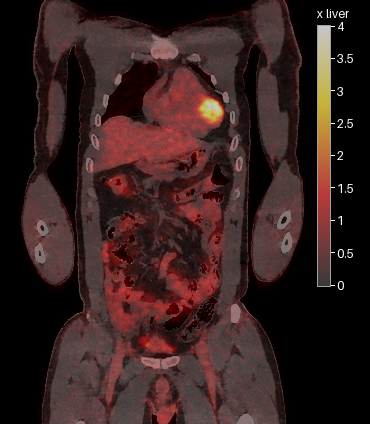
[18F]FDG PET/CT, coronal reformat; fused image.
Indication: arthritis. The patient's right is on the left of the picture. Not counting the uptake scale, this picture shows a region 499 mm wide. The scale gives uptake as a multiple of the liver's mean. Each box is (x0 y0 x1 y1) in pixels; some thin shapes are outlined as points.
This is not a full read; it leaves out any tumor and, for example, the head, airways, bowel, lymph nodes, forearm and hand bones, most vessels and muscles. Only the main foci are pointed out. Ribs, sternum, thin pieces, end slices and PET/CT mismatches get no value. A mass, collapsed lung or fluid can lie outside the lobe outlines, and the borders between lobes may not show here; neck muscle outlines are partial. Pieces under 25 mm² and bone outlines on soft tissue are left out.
The plane lies in the front part of the trunk.
| Structure | Location | Uptake |
|---|---|---|
| urinary bladder | (147 340 170 352) | peak uptake 2.0 times the liver's mean |
| liver | (95 115 205 169) | here 0.9 times the whole liver's mean |
| right middle lobe | (101 83 148 119) | mean uptake 0.2 times the liver's |
| left upper lobe | (192 64 211 83) | - |
| right upper lobe | (121 63 156 85) | mean uptake 0.2 times the liver's |
| pancreas | outline 152,175 170,175 172,176 172,178 155,178 147,187 143,183 143,180 146,178 151,178 | - |
| stomach | (136 145 209 177) | mean uptake 0.6 times the liver's |
| myocardium | (194 96 222 129) | mean uptake 1.9 times the liver's |
| right atrium | (143 90 159 117) | mean uptake 0.6 times the liver's |
| left ventricle | (205 109 217 123) | - |
| right ventricle | (157 69 207 135) | mean uptake 0.8 times the liver's |
| left external iliac or femoral artery | (199 338 205 352) | - |
| right external iliac or femoral artery | (110 344 119 368) | - |
| left external iliac or femoral vein | (195 343 204 364) | - |
| right femoral vein | (117 349 123 367) | - |
| left iliopsoas | (205 311 229 370) | mean uptake 0.2 times the liver's |
| right iliopsoas | (91 324 112 367) | mean uptake 0.3 times the liver's |
| left pubic bone near the pubic tubercle | (161 355 179 368) | mean uptake 0.7 times the liver's |
| left ilium | (231 303 239 322) | mean uptake 0.4 times the liver's |
| right pubic bone near the pubic tubercle | (140 358 159 368) | mean uptake 0.6 times the liver's |
| right ilium | (86 313 88 317) | - |
| left femur | (236 413 254 423) | mean uptake 0.2 times the liver's |
| right femur | (75 419 85 423) | - |
| sternum | (149 36 177 58) | - |
| right ribs | (131 53 132 58) and (115 74 119 84) and (102 94 107 105) and (94 114 99 125) and (91 134 96 148) and (85 158 91 172) | - |
| left ribs | (192 54 199 59) and (211 74 215 83) and (223 91 228 102) and (230 111 234 123) and (230 135 237 149) and (236 156 242 169) and (235 188 239 197) | - |